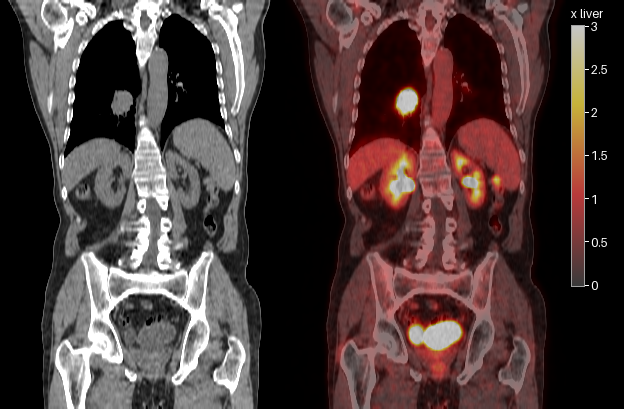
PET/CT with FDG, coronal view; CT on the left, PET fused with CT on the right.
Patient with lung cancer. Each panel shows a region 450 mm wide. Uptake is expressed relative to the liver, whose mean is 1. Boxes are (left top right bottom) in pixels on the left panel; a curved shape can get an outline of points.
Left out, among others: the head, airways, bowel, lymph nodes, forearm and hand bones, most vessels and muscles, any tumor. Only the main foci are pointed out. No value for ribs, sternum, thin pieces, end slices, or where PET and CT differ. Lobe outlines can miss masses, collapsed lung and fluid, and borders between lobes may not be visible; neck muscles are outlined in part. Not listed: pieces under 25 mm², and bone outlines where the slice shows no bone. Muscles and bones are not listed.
The plane lies in the back part of the trunk.
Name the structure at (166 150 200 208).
Left kidney, about 1.6 x liver.
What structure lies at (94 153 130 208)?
Right kidney, about 1.8 x liver.
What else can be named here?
Aorta: (147 47 167 127); about 0.7 x liver
Lower lobe of the right lung: (64 69 139 155); about 0.3 x liver
Lower lobe of the left lung: (161 59 223 149); about 0.3 x liver
Upper lobe of the left lung: (160 16 216 80); about 0.2 x liver
Bladder: (138 325 175 346) and (125 331 134 342); peak above the display maximum of 3 x liver
Liver: (64 137 120 189); mean uptake on this slice 1.0 times the whole liver's mean
Spleen: (173 119 234 189); about 0.8 x liver
Upper lobe of the right lung: (75 22 136 90); about 0.2 x liver
On PET there is increased uptake at (124 322 176 349), in or next to the bladder (peak above the display maximum of 3 x liver). Increased uptake in or close to the left kidney lies at (172 159 179 168) and (177 172 194 199); brightest of these: peak above the display maximum of 3 x liver. Increased uptake in or close to the right kidney lies at (103 156 129 199); peak above the display maximum of 3 x liver.
A focus of increased uptake lies in the right lung field, in or next to the lower lobe of the right lung, at (110 87 133 118); peak above the display maximum of 3 x liver.
There is also increased uptake at (209 178 213 183) (up to 2.5 x liver).